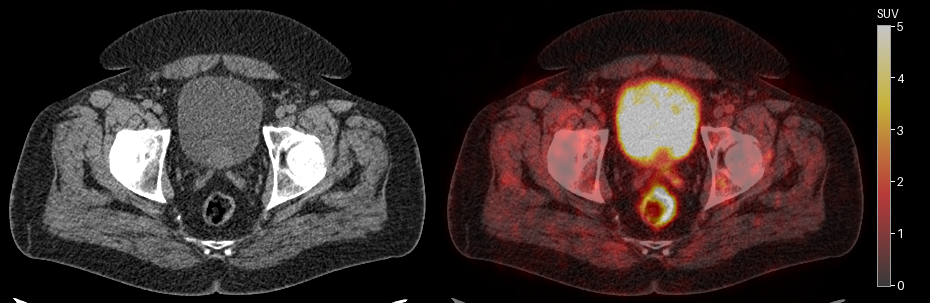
FDG PET/CT, transverse slice; CT on the left, PET fused with CT on the right.
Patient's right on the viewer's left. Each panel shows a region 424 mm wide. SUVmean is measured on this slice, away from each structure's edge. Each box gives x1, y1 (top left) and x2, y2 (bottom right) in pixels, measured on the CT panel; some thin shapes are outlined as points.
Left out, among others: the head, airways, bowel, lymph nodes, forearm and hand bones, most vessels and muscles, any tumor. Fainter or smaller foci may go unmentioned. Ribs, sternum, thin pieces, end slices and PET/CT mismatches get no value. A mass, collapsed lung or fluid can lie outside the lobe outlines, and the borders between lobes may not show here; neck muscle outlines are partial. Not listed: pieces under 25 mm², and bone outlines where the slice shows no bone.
Pelvic level.
Outlined structures:
Urinary bladder: x1=179 y1=78 x2=260 y2=167; peak over SUV 5, where the scale ends
Left external iliac or femoral artery: x1=287 y1=104 x2=295 y2=112
Right external iliac or femoral artery: x1=143 y1=99 x2=152 y2=108
Left external iliac or femoral vein: x1=275 y1=105 x2=286 y2=117
Right external iliac or femoral vein: x1=152 y1=104 x2=162 y2=114
Left gluteus maximus: x1=236 y1=202 x2=383 y2=268; SUVmean about 0.6
Right gluteus maximus: x1=47 y1=198 x2=191 y2=268; SUVmean about 0.7
Left gluteus medius: x1=330 y1=145 x2=382 y2=206; SUVmean about 0.7
Right gluteus medius: x1=52 y1=125 x2=95 y2=201; SUVmean about 1.0
Left gluteus minimus: outline 349,135 354,139 354,144 348,168 328,191 323,192 321,187 332,174 343,139; SUVmean about 0.6
Right gluteus minimus: outline 92,136 97,142 106,171 123,187 121,191 107,188 93,175 87,160; SUVmean about 0.9
Left iliopsoas: x1=287 y1=107 x2=332 y2=129; SUVmean about 0.9
Right iliopsoas: x1=107 y1=99 x2=152 y2=128; SUVmean about 1.1
Left hip bone around the acetabulum: x1=263 y1=125 x2=325 y2=209; SUVmean about 1.2
Right ilium and acetabulum: x1=110 y1=129 x2=169 y2=201; SUVmean about 1.1
Sacrum: x1=201 y1=241 x2=232 y2=254
Left femur: x1=286 y1=142 x2=326 y2=177; SUVmean about 0.7
There is also increased uptake at x1=215 y1=187 x2=236 y2=221 (peak over SUV 5, where the scale ends).